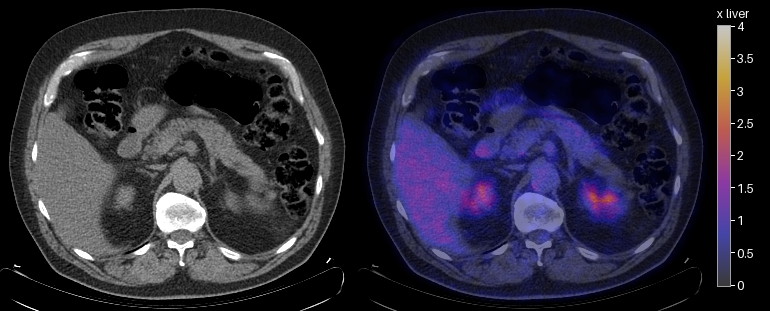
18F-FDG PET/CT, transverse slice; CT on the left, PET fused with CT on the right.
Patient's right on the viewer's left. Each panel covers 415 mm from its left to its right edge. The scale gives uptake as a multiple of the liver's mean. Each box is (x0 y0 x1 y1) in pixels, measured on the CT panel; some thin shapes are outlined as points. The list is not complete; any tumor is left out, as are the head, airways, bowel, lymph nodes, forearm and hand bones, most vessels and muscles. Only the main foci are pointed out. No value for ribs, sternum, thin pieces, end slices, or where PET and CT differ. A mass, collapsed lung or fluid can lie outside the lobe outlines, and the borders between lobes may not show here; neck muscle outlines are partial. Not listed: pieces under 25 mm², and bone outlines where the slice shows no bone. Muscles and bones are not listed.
The slice passes through the abdomen.
Outlined structures:
- Left adrenal gland: (206 171 218 185)
- Right adrenal gland: (139 169 156 178)
- Left kidney: (227 193 234 208)
- Right kidney: (116 187 133 206)
- Liver: (37 105 119 255); mean uptake on this slice 1.1 times the whole liver's mean
- Pancreas: outline 178,118 209,119 222,125 231,134 237,149 264,170 270,183 264,188 253,186 249,178 237,172 235,164 226,156 211,153 205,141 193,130 182,135 179,140 165,138 155,146 153,153 148,151 154,144 156,129 161,129 170,120; mean uptake 0.7 times the liver's
- Spleen: (246 193 273 209)
- Stomach: (132 104 167 128)
- Aorta: (173 165 200 192); mean uptake 0.9 times the liver's
- Inferior vena cava: (148 164 165 169)
- Portal and splenic vein: (155 139 177 154) and (218 156 234 168)
On PET there is increased uptake at (232 192 254 202), in or next to the left kidney (peak uptake 2.5 times the liver's mean).